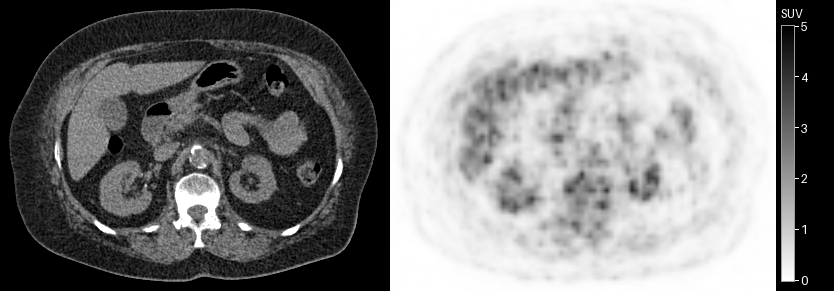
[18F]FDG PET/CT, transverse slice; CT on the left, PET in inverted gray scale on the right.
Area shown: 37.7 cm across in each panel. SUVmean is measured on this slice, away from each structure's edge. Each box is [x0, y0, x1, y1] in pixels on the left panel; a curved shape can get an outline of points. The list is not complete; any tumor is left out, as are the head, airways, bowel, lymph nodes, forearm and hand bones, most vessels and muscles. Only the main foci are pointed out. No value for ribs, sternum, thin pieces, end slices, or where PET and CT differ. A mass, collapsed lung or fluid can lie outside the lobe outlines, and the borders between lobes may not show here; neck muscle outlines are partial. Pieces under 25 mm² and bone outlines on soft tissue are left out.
The slice passes through the abdomen.
The left adrenal gland is at [223, 149, 236, 154]. Gallbladder, [100, 98, 127, 131], SUVmean 1.4. The left kidney is at [229, 157, 276, 204], SUVmean 2.2. Right kidney, [100, 161, 151, 216], SUVmean 2.2. The liver is at outline 194,60 202,60 202,67 176,84 153,93 131,91 104,99 99,106 99,116 110,134 106,151 79,180 72,179 67,167 67,128 87,83 98,72 118,61 134,66, SUVmean 2.2. Pancreas, [166, 103, 200, 131], SUVmean 1.5. Stomach, [164, 60, 243, 111], SUVmean 1.4. The aorta is at [188, 146, 213, 168], SUVmean 1.8. The inferior vena cava is at [154, 143, 176, 160], SUVmean 1.5. Portal and splenic vein: [186, 117, 197, 122]. The left deep back muscles are at [206, 225, 265, 257], SUVmean 0.9. Right deep back muscles, [134, 228, 193, 261], SUVmean 1.0. The right psoas is at [166, 197, 171, 211]. Vertebrae (parts of two levels), [173, 174, 220, 229] and [201, 220, 214, 229] and [195, 228, 203, 247], SUVmean 2.4. Right ribs at [55, 143, 60, 168] and [95, 222, 114, 234] and [144, 226, 157, 231]. Left ribs at [332, 160, 342, 185] and [238, 223, 250, 230] and [281, 226, 297, 234].